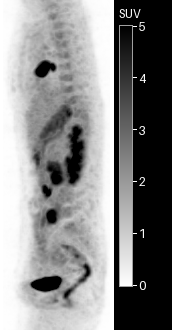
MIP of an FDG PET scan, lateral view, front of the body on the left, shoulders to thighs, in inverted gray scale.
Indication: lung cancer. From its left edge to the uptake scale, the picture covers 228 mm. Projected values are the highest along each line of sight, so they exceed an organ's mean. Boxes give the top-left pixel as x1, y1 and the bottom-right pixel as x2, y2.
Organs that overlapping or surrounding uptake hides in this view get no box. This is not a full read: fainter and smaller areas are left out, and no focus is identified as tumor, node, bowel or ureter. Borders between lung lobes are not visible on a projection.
| Structure | Location | Uptake |
|---|---|---|
| stomach | x1=27 y1=101 x2=75 y2=182 | peak SUV 4.9 in this picture |
| urinary bladder | x1=28 y1=274 x2=63 y2=296 | peak above SUV 5, the top of the scale |
| kidney region | x1=53 y1=114 x2=89 y2=191 | peak above SUV 5, the top of the scale |
There is a focus of increased uptake at the level of the chest (peak above SUV 5, the top of the scale), at x1=33 y1=59 x2=57 y2=78.
Further increased uptake at x1=45 y1=208 x2=57 y2=224, x1=78 y1=263 x2=90 y2=282, x1=63 y1=287 x2=72 y2=299, x1=44 y1=188 x2=52 y2=197 and x1=41 y1=184 x2=47 y2=194 (brightest of these: peak above SUV 5, the top of the scale) lies outside the named organs, though on this projection it may overlap them.